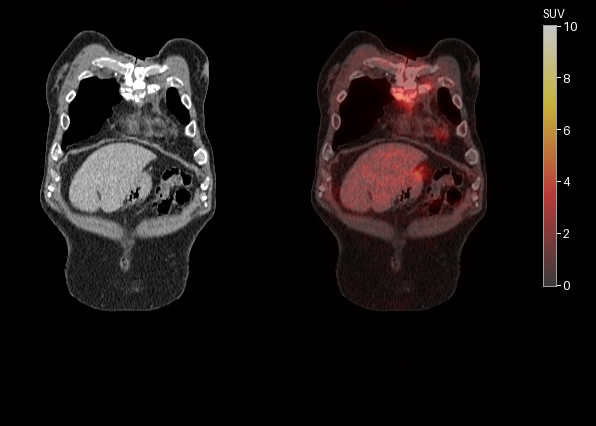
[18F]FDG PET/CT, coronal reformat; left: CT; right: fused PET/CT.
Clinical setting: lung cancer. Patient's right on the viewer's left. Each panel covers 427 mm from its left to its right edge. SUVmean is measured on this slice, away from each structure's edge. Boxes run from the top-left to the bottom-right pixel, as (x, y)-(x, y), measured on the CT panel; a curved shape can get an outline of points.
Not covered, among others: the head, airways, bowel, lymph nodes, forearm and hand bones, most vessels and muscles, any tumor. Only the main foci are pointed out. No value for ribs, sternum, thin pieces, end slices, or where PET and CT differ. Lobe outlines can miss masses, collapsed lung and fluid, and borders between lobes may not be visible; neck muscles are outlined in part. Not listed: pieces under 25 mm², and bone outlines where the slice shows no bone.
The plane lies in the front part of the trunk.
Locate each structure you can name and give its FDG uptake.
| Structure | Location | Uptake |
|---|---|---|
| liver | (68, 143)-(155, 211) | SUVmean about 1.9 |
| right middle lobe | (62, 99)-(119, 147) | SUVmean about 0.3, well below the liver |
| left upper lobe | (166, 88)-(188, 123) | SUVmean about 0.4, well below the liver |
| right upper lobe | (75, 77)-(120, 98) | SUVmean about 0.3, well below the liver |
| stomach | (126, 173)-(151, 205) | SUVmean about 1.5; within 1 cm of its outline or inside it: peak SUV 4.6 in this picture |
| right ventricle | (128, 113)-(166, 138) | - |
| sternum | (124, 64)-(144, 91) | - |
| right ribs | (92, 60)-(100, 65) and (78, 71)-(90, 80) and (65, 92)-(74, 102) and (60, 114)-(69, 128) and (51, 143)-(60, 159) | - |
| left ribs | (170, 77)-(182, 83) and (181, 96)-(190, 108) and (186, 122)-(195, 136) and (197, 148)-(206, 162) | - |
Focal uptake in the chest, near the midline, next to the sternum, at (122, 88)-(146, 104): peak SUV 4.6 in this picture. Focal uptake in the chest, left of the midline, at (153, 83)-(160, 87): peak SUV 3.4 in this picture.